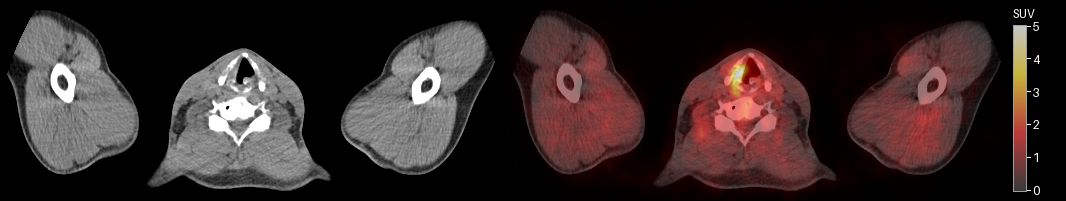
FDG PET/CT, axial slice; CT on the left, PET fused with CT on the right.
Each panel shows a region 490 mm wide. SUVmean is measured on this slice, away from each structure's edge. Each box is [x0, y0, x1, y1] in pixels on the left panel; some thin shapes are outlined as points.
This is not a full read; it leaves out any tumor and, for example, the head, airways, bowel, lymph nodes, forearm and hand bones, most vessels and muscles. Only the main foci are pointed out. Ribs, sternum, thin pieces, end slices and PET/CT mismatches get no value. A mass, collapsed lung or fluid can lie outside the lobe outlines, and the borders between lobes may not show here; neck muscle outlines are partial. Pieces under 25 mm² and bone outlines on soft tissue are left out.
The slice passes through the lower neck.
Left deep back muscles (part) [245, 137, 265, 161]: SUVmean about 1.1. The right deep back muscles (part) are at [201, 137, 228, 159], SUVmean about 0.8. Left humerus [412, 66, 440, 103]: SUVmean about 0.7. Right humerus, [51, 62, 74, 101], SUVmean about 0.6. Cervical vertebrae (parts of two levels), [210, 98, 268, 118] and [209, 115, 225, 123] and [252, 115, 269, 123] and outline 221,121 225,122 226,126 238,138 252,124 268,124 268,127 250,130 241,138 240,143 236,144 226,130 216,130 209,126 209,124, SUVmean about 2.0.
There is a focus of increased uptake in the lower neck, near the midline, in front of the spine (peak over SUV 5, where the scale ends), at [225, 65, 241, 94].